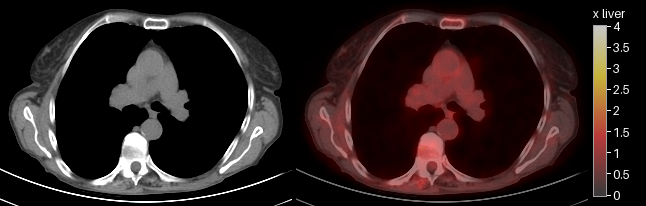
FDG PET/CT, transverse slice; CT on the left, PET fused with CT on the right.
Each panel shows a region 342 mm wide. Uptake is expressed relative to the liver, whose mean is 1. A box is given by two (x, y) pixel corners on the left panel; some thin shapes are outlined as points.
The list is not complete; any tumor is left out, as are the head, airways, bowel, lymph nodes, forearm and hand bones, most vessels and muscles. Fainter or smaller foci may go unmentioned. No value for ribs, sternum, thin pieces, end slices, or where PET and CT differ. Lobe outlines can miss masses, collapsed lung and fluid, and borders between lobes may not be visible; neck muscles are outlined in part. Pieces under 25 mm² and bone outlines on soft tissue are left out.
The slice passes through the chest.
Lower lobe of the left lung (150, 114)-(219, 177): about 0.2 x liver. The lower lobe of the right lung is at (56, 108)-(147, 178), about 0.3 x liver. The upper lobe of the left lung is at (154, 27)-(247, 156), about 0.2 x liver. Upper lobe of the right lung (55, 23)-(153, 119): about 0.2 x liver. Aorta (137, 50)-(163, 75) and (141, 119)-(162, 139): about 0.8 x liver. The pulmonary artery is at outline (167, 66) (173, 69) (176, 93) (187, 114) (185, 118) (176, 117) (158, 91) (142, 100) (122, 101) (121, 97) (125, 92) (143, 87), about 0.8 x liver. Left paraspinal muscles at (140, 176)-(163, 188). The right paraspinal muscles are at (110, 179)-(131, 190). The left scapula is at outline (258, 126) (262, 130) (251, 140) (248, 149) (238, 160) (220, 173) (219, 170) (223, 166) (235, 160) (247, 148) (251, 135) (254, 129). Right scapula at (24, 107)-(51, 157). Sternum: (144, 18)-(167, 29). Vertebrae (parts of two levels): (122, 134)-(146, 175) and (132, 175)-(141, 183). Right ribs: outline (103, 19) (106, 19) (106, 22) (96, 27) (87, 35) (74, 52) (63, 73) (65, 64) (80, 40) (90, 28) and (50, 101)-(54, 122) and (49, 132)-(56, 150) and outline (120, 160) (123, 166) (110, 181) (104, 184) (90, 183) (108, 175) (116, 168) and (58, 161)-(71, 177). Left ribs: (212, 28)-(239, 64) and (248, 88)-(252, 109) and (241, 117)-(248, 132) and (223, 141)-(236, 162) and (147, 157)-(179, 181).